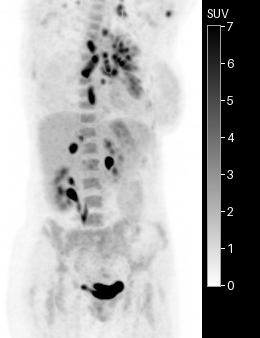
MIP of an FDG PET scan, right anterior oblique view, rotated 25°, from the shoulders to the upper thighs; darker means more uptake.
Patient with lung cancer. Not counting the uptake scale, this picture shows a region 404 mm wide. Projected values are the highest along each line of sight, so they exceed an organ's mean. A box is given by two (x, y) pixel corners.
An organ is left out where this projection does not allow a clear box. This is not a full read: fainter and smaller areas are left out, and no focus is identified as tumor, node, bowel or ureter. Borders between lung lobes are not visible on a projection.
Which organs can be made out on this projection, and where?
[{"structure": "left kidney", "location": "(99, 132)-(130, 183)", "uptake": "peak over SUV 7, where the scale ends"}, {"structure": "right kidney", "location": "(44, 165)-(82, 213)", "uptake": "peak over SUV 7, where the scale ends"}, {"structure": "urinary bladder", "location": "(80, 278)-(126, 305)", "uptake": "peak over SUV 7, where the scale ends"}]
An area of increased uptake lies in the chest, near the midline, covering (80, 32)-(100, 78); peak over SUV 7, where the scale ends. There is a focus of increased uptake in the chest, near the midline (peak over SUV 7, where the scale ends), at (86, 86)-(97, 106). Increased uptake in the left lung field, in or next to the left upper lobe covers (98, 28)-(143, 99) (peak over SUV 7, where the scale ends). There is a focus of increased uptake over the left humerus (peak SUV 5.7 in this picture), at (165, 11)-(172, 17). There is a focus of increased uptake in the lower neck, left of the midline (peak SUV 5.5 in this picture), at (114, 4)-(128, 17).
Further areas of uptake project over the abdomen or pelvis at (80, 203)-(88, 222) and (68, 142)-(78, 154); highest among them: peak over SUV 7, where the scale ends.